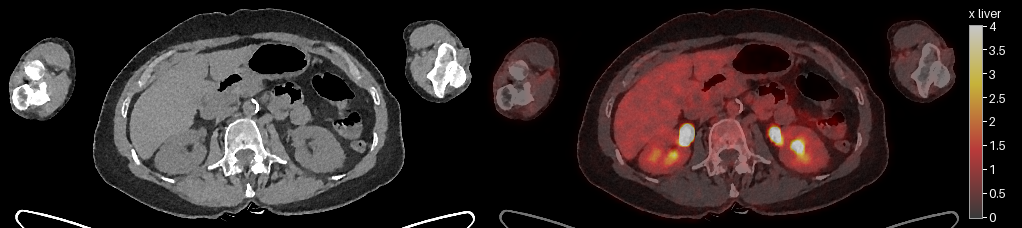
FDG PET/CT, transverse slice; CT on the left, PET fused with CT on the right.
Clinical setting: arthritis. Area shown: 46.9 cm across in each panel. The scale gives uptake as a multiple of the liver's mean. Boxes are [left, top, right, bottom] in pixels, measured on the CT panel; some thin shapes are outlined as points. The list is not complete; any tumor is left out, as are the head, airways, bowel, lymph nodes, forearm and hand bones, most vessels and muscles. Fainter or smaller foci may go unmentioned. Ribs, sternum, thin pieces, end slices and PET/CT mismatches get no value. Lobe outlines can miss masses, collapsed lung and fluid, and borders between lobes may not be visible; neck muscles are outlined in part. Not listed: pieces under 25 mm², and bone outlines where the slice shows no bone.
The slice passes through the abdomen.
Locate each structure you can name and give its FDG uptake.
Structures:
Left kidney: [294, 126, 344, 171]; mean uptake 1.3 times the liver's
Right kidney: [154, 130, 205, 174]; mean uptake 1.5 times the liver's
Liver: [130, 44, 258, 159]; here 1.0 times the whole liver's mean
Pancreas: [220, 77, 258, 103]; mean uptake 0.8 times the liver's
Stomach: [234, 41, 310, 77]; mean uptake 0.2 times the liver's
Aorta: [243, 100, 259, 114]
Inferior vena cava: [217, 107, 231, 119]
Left deep back muscles: [258, 165, 315, 201]; mean uptake 0.2 times the liver's
Right deep back muscles: [181, 173, 243, 204]; mean uptake 0.2 times the liver's
Left psoas: [268, 125, 283, 152]
Right psoas: [210, 133, 220, 158]
Left humerus: [429, 41, 457, 94]; mean uptake 0.1 times the liver's
Right humerus: [33, 86, 49, 105]
Vertebrae (parts of two levels): outline 237,120 254,121 265,151 285,163 272,162 266,172 259,161 254,160 253,149 240,148 233,154 236,162 227,176 221,166 208,168 222,159 226,127 and [252, 163, 261, 172] and [232, 167, 239, 172] and [246, 186, 253, 196]; mean uptake 0.8 times the liver's
Right ribs: [122, 99, 129, 115] and [131, 148, 138, 163] and [162, 176, 173, 181]
Left ribs: [371, 87, 378, 103] and [371, 133, 377, 149] and [333, 175, 344, 178]
On PET there is increased uptake at [284, 125, 299, 145] and [306, 138, 323, 160], in or next to the left kidney (highest among them: peak above 4 times the liver's mean, the top of the scale). On PET there is increased uptake at [168, 151, 174, 159], [182, 150, 193, 163] and [193, 123, 210, 146], in or next to the right kidney (brightest of these: peak above 4 times the liver's mean, the top of the scale).